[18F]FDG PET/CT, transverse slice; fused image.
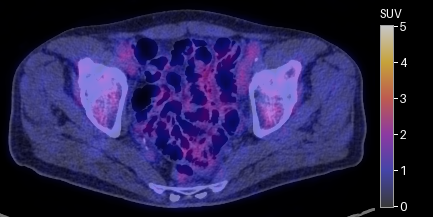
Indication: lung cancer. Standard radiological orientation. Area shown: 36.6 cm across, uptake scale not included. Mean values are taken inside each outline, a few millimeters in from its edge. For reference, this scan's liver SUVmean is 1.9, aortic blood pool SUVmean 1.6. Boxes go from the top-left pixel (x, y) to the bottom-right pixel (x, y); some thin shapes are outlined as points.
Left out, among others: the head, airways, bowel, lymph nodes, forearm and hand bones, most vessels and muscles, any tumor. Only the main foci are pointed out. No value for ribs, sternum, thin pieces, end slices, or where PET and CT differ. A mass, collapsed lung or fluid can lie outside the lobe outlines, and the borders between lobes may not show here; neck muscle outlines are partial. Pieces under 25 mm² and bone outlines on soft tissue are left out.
The slice passes through the pelvis.
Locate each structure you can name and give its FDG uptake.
Anatomy and uptake:
- Left external iliac or femoral artery: (250, 47) to (261, 61)
- Right external iliac or femoral artery: (115, 45) to (124, 55)
- Left external iliac vein: (238, 56) to (252, 90)
- Right external iliac or femoral vein: (124, 54) to (135, 72)
- Left gluteus maximus: outline (344, 134) (346, 146) (340, 157) (282, 170) (246, 187) (235, 186) (242, 174) (273, 154) (329, 141); mean SUV 0.6
- Right gluteus maximus: outline (31, 130) (94, 148) (105, 158) (131, 171) (147, 192) (133, 192) (92, 173) (39, 157) (31, 146); mean SUV 0.6
- Left gluteus medius: outline (338, 71) (343, 71) (351, 82) (344, 119) (346, 132) (317, 143) (282, 146) (281, 141) (287, 134) (306, 130) (318, 118) (329, 100) (333, 76); mean SUV 0.8
- Right gluteus medius: (21, 71) to (61, 133); mean SUV 0.7
- Left gluteus minimus: outline (316, 65) (326, 70) (323, 96) (300, 126) (284, 132) (282, 128) (309, 89); mean SUV 0.8
- Right gluteus minimus: outline (51, 67) (60, 70) (64, 89) (86, 114) (90, 127) (71, 120) (51, 98) (47, 90); mean SUV 0.8
- Left iliopsoas muscle: (259, 41) to (317, 67); mean SUV 0.8
- Right iliopsoas muscle: (61, 37) to (121, 67); mean SUV 0.8
- Left iliac bone and acetabulum: (248, 61) to (300, 136); mean SUV 1.3
- Right iliac bone and acetabulum: (79, 57) to (126, 136); mean SUV 1.3
- Sacrum: outline (221, 181) (225, 181) (225, 184) (219, 190) (207, 187) (202, 197) (197, 197) (194, 193) (180, 193) (176, 200) (170, 198) (169, 189) (158, 192) (149, 185) (154, 183) (167, 188) (190, 188) (210, 186)